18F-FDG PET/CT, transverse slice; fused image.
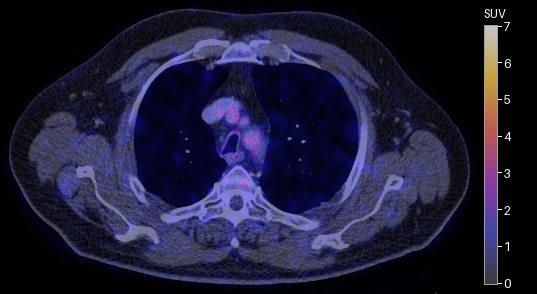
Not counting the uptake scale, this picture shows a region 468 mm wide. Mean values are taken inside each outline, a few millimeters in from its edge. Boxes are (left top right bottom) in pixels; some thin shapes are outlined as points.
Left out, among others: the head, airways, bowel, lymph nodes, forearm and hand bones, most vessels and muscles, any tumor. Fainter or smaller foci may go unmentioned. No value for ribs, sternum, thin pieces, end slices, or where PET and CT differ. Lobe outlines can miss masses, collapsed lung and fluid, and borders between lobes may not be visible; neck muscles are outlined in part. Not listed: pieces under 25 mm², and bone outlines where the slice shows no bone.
Thoracic level.
Lower lobe of the left lung (261 175 320 213): mean SUV 0.6. Upper lobe of the left lung (253 64 356 200): mean SUV 0.5. The upper lobe of the right lung is at (135 63 225 205), mean SUV 0.5. Left paraspinal muscles (240 221 275 246): mean SUV 0.8. Right paraspinal muscles (193 220 229 246): mean SUV 0.7. Left scapula, outline 391,175 402,178 402,184 384,194 374,213 354,222 342,233 341,239 346,246 312,246 318,235 339,232 353,220 370,213, mean SUV 0.8. Right scapula: outline 82,166 92,168 100,197 130,223 152,228 157,236 156,242 146,234 129,240 117,237 128,230 128,225 97,197 89,177 77,175 76,169. The sternum is at (218 41 258 63). Vertebrae (parts of two levels), (220 166 254 188) and (200 190 269 223) and (232 237 237 246), mean SUV 1.1. Right ribs: outline 181,55 185,57 186,62 167,66 149,83 138,103 134,119 129,122 133,104 149,78 159,67 and (130 177 148 203) and outline 216,184 218,198 206,203 198,215 192,214 174,221 164,220 164,215 175,209 191,206 202,200. Left ribs at (298 57 320 68) and outline 363,127 365,149 362,166 348,196 340,202 363,140 and outline 257,188 275,208 314,221 315,225 311,228 296,228 273,218 255,203.